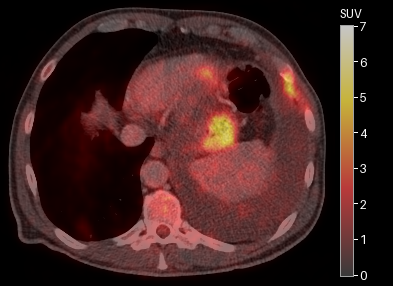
18F-FDG PET/CT, axial view; PET fused with CT.
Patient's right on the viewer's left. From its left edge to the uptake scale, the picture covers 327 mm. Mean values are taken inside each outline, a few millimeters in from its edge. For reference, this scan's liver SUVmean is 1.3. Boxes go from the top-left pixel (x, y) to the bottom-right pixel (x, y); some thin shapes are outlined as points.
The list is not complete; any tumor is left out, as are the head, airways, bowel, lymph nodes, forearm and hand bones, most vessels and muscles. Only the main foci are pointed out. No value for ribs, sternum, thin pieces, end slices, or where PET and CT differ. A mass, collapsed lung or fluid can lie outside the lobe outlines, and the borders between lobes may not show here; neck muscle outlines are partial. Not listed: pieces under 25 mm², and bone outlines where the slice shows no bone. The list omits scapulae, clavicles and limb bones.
Level of the lung bases and upper abdomen.
On this slice:
Lower lobe of the right lung: (31, 92) to (153, 240); mean SUV 0.4, well below the liver
Middle lobe of the right lung: (37, 30) to (156, 109); mean SUV 0.2, well below the liver
Spleen: (191, 141) to (269, 198); mean SUV 1.6, above the liver
Stomach with its contents: (197, 113) to (238, 151); mean SUV 4.4, well above the liver
Heart muscle: (174, 56) to (222, 115); mean SUV 2.7, well above the liver
Right atrium: (125, 93) to (149, 117)
Right ventricle: (134, 52) to (205, 108); mean SUV 1.3, similar to the liver
Aorta: (142, 161) to (169, 188); mean SUV 1.1, below the liver
IVC: (120, 124) to (145, 146); mean SUV 1.4, similar to the liver
Left paraspinal muscles: (168, 246) to (218, 266); mean SUV 0.6
Right paraspinal muscles: (111, 247) to (158, 266); mean SUV 0.8
Vertebrae (parts of two levels): (131, 191) to (196, 249) and (160, 257) to (165, 268); mean SUV 2.1
Right ribs: (40, 61) to (55, 80) and (25, 115) to (33, 132) and (26, 165) to (36, 195) and (114, 221) to (144, 244) and (56, 230) to (85, 248)
Left ribs: (282, 65) to (292, 80) and (305, 110) to (313, 131) and (305, 164) to (312, 186) and (268, 215) to (295, 241) and outline (183, 222) (203, 236) (229, 244) (232, 249) (223, 251) (213, 248) (202, 243) (201, 238) (197, 242) (185, 232) (182, 227)
Focal uptake in the chest, left of the midline, at (282, 71) to (299, 99): SUV up to 4.9 here.